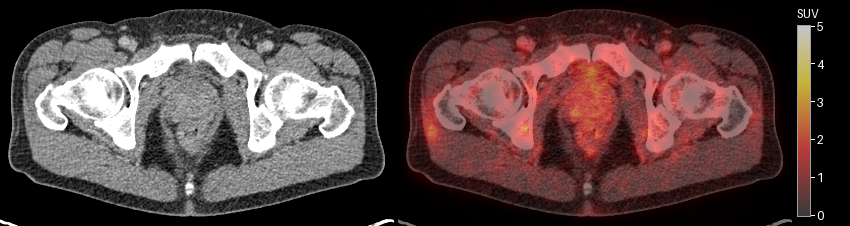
18F-FDG PET/CT, transverse slice; CT on the left, PET fused with CT on the right.
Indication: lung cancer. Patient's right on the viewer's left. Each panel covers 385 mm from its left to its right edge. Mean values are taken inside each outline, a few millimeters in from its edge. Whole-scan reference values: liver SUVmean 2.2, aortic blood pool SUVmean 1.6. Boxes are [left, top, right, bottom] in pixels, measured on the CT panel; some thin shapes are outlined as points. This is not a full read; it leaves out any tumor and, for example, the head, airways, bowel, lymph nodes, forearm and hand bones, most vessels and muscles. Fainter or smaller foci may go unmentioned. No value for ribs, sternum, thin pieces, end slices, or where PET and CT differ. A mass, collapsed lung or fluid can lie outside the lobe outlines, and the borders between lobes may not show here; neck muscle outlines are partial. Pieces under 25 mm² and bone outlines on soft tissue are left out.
Pelvis.
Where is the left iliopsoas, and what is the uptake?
At [276, 45, 319, 78]; SUVmean about 0.8.
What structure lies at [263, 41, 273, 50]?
Left femoral artery.
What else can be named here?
Left femur: [264, 71, 353, 137]; SUVmean about 0.8
Left acetabulum, ischium and pubic bone: outline 200,44 226,44 243,64 262,74 253,101 272,108 283,121 275,133 272,147 257,152 248,146 247,74 237,69 225,77 210,64 196,60 194,54; SUVmean about 1.5
Right femur: [35, 68, 123, 129]; SUVmean about 0.8
Right acetabulum, ischium and pubic bone: outline 177,44 189,47 190,58 176,60 159,75 147,75 142,79 138,85 133,119 135,144 130,149 117,146 110,134 96,124 97,119 118,113 130,104 130,90 116,68 146,61 160,45 170,47; SUVmean about 1.4
Left femoral vein: [257, 44, 264, 52]
Right femoral artery: [119, 36, 129, 46]
Coccyx or lowest sacrum: [187, 182, 193, 194]
Right iliopsoas: [83, 39, 116, 60]; SUVmean about 0.8
Right gluteus maximus: [31, 128, 173, 200]; SUVmean about 0.7
Right femoral vein: [127, 39, 136, 50]
Left gluteus maximus: [205, 133, 361, 200]; SUVmean about 0.7
Urinary bladder: [178, 66, 208, 78]